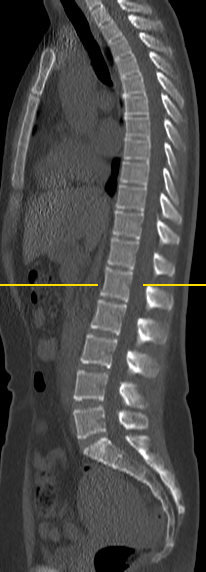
Sagittal CT along the spine; the yellow line, broken over the vertebra, marks the level of the next picture.
The line runs through the body of L1.
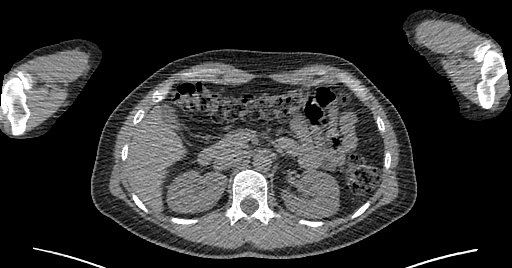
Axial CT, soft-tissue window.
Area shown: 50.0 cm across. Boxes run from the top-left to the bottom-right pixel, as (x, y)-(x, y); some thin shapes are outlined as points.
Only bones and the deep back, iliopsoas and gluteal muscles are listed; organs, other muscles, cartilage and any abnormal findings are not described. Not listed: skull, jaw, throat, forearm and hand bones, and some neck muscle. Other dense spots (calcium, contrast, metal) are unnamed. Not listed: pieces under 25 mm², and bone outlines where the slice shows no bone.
| Structure | Location |
|---|---|
| L1 vertebra | (226, 170)-(274, 225) |
| left 9th rib | (377, 117)-(384, 129) |
| left 10th rib | (385, 154)-(390, 168) |
| left 11th rib | (352, 203)-(368, 217) |
| left 12th rib | (300, 220)-(322, 226) |
| right 8th rib | (152, 92)-(160, 100) |
| right 9th rib | (134, 110)-(143, 123) |
| right 10th rib | (121, 146)-(126, 159) |
| right 11th rib | (134, 195)-(146, 211) |
| right 12th rib | (172, 218)-(197, 223) |
| left humerus | (477, 51)-(505, 107) |
| right humerus | (2, 78)-(29, 134) |
| left deep back muscles | (254, 218)-(313, 246) |
| right deep back muscles | (186, 218)-(245, 245) |